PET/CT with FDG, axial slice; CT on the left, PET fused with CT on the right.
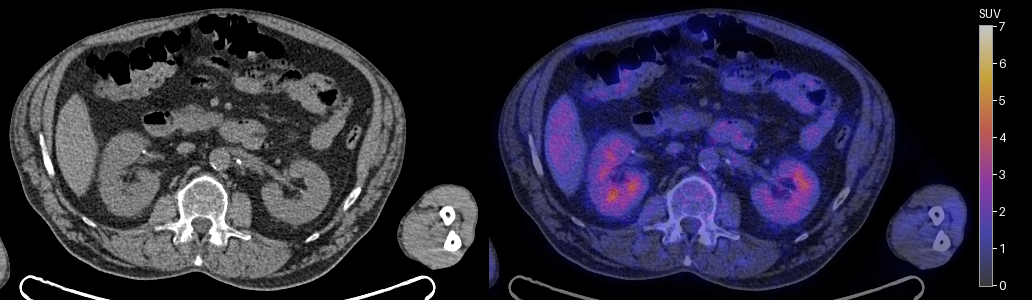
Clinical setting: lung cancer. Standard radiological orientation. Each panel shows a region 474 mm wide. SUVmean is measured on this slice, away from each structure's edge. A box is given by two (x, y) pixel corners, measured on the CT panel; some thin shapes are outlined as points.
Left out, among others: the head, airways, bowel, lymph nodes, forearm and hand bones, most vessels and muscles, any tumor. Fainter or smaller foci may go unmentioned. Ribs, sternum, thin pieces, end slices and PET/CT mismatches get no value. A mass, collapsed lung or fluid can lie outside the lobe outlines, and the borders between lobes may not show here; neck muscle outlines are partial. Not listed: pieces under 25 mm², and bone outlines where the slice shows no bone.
Abdominal level.
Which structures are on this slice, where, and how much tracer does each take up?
The left kidney is at (262, 160)-(330, 223), SUVmean 2.3. Right kidney (99, 132)-(160, 214): SUVmean 2.5. Liver (54, 94)-(96, 194): SUVmean 1.9. Pancreas (179, 104)-(220, 131): SUVmean 1.2. Aorta, (208, 148)-(230, 170), SUVmean 1.4. Inferior vena cava: (177, 141)-(195, 153). The left deep back muscles are at (210, 240)-(284, 274), SUVmean 0.8. Right deep back muscles (114, 234)-(193, 268): SUVmean 0.7. Left psoas (231, 192)-(249, 225): SUVmean 1.1. Right psoas, (153, 194)-(173, 220), SUVmean 1.4. Vertebrae (parts of two levels), (156, 175)-(242, 243) and (196, 257)-(201, 264), SUVmean 1.5. Right ribs at (44, 151)-(52, 173) and (82, 217)-(95, 225). The left ribs are at (345, 188)-(360, 208) and (307, 234)-(318, 240).